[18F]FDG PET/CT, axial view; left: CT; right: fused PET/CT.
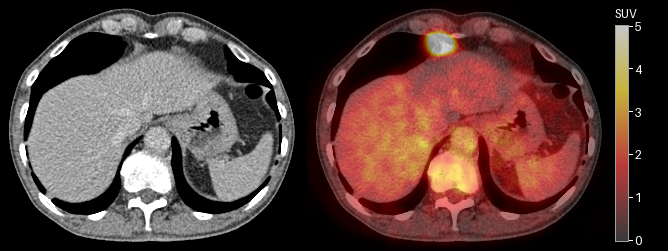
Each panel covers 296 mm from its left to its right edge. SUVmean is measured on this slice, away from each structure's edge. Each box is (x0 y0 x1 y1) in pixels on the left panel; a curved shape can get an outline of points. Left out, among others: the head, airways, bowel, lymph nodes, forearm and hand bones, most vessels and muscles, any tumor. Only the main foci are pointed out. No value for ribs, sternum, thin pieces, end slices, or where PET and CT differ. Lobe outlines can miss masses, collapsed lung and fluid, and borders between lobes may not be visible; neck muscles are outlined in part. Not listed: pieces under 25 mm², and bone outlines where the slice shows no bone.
Lower chest and upper abdomen.
Liver (27 51 212 201): mean SUV 1.9. The lower lobe of the left lung is at outline 172,139 179,147 183,180 193,193 207,201 231,204 248,198 265,184 248,201 234,209 225,212 195,209 183,200 176,186 and (227 56 269 84) and (267 91 277 110). The lower lobe of the right lung is at outline 116,174 119,174 119,189 111,203 97,212 69,212 53,203 53,199 66,204 94,201 112,186 and (24 96 38 135) and (124 142 134 156) and (33 176 43 190). The middle lobe of the right lung is at (32 33 120 96), mean SUV 0.2, well below the liver. Upper lobe of the left lung at (246 64 259 72) and (226 51 232 60). Spleen (209 133 272 201): mean SUV 1.8, similar to the liver. The stomach with its contents is at (172 90 237 158), mean SUV 1.8, similar to the liver. The aorta is at (144 127 169 150), mean SUV 2.8, above the liver. IVC, (120 116 140 136), mean SUV 1.8, similar to the liver. The left paraspinal muscles are at (153 210 205 232), mean SUV 0.7. Right paraspinal muscles, (93 210 142 232), mean SUV 0.8. The vertebra is at (121 156 169 190) and outline 132,199 137,199 146,205 165,199 166,203 163,206 156,207 149,214 149,229 146,229 144,211 139,206 129,206 129,201, mean SUV 2.8. Right ribs: (52 41 68 55) and (27 70 37 84) and (21 102 28 120) and (19 144 25 164) and (39 193 60 213) and (87 211 103 220). Left ribs at (236 48 248 61) and (264 70 274 83) and (278 102 285 116) and (281 137 286 155) and (247 187 268 207) and (195 213 211 218).
There is a focus of increased uptake in the chest, near the midline, next to the middle lobe of the right lung and the liver (peak above the display maximum of SUV 5), at (118 33 146 53).